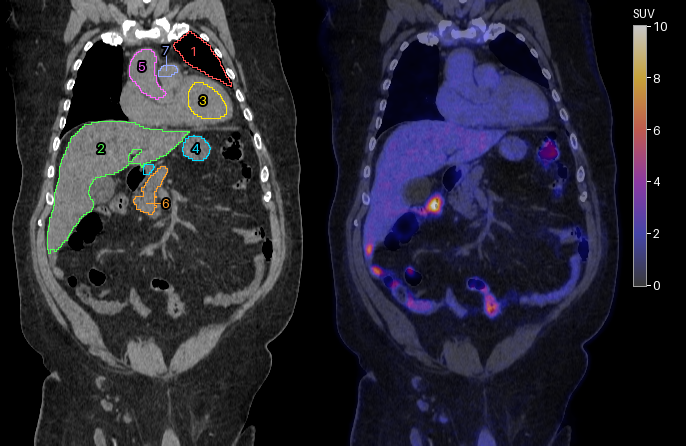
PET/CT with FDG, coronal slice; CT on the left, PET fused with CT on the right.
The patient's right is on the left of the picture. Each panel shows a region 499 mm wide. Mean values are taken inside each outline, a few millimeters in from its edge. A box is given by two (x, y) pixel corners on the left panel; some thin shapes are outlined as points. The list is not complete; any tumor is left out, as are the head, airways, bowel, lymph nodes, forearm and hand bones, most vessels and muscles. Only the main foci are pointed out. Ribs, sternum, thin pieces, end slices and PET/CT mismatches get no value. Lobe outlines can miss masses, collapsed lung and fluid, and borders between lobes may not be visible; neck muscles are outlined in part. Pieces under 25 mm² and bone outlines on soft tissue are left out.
The plane lies in the front part of the trunk.
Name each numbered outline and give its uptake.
1: upper lobe of the left lung, mean SUV 0.4
2: liver, mean SUV 2.2 outside the focus
3: left ventricle, mean SUV 1.6
4: stomach with its contents, mean SUV 1.5
5: aorta, mean SUV 1.8
6: pancreas, mean SUV 1.1
7: pulmonary artery, mean SUV 1.5
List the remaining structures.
Gallbladder: (89, 175)-(114, 204); mean SUV 0.3
Lower lobe of the right lung: (62, 126)-(69, 134)
Middle lobe of the right lung: (65, 82)-(126, 127); mean SUV 0.5
Upper lobe of the right lung: (73, 42)-(121, 92); mean SUV 0.4
Heart muscle: (170, 75)-(232, 125); mean SUV 1.3
Right atrium: (119, 82)-(155, 125); mean SUV 1.8
Right ventricle: (153, 101)-(184, 128); mean SUV 1.8
Top of the right ventricular outflow tract or start of the pulmonary artery: (160, 73)-(181, 90); mean SUV 1.9
Portal or splenic vein: (132, 150)-(137, 153)
Left clavicle: (155, 17)-(168, 32); mean SUV 1.2
Right clavicle: (122, 21)-(134, 36)
Sternum: (135, 28)-(159, 37)
Right ribs: (101, 33)-(116, 44) and (84, 42)-(90, 50) and (74, 59)-(80, 69) and (67, 80)-(73, 90) and (63, 100)-(69, 109) and (60, 117)-(65, 128) and (54, 138)-(58, 149) and (48, 166)-(53, 176) and (46, 192)-(52, 204) and (38, 220)-(40, 225)
Left ribs: (175, 23)-(187, 36) and (200, 35)-(207, 41) and (214, 49)-(221, 57) and (226, 68)-(233, 79) and (236, 91)-(242, 100) and (244, 108)-(251, 120) and (254, 135)-(260, 148) and (261, 168)-(267, 181)
Focal uptake at the edge of the liver, at (50, 245)-(55, 254): SUV up to 6.7 here. A focus of increased uptake lies in the lower chest or upper abdomen, left of the midline, at (231, 143)-(239, 156); SUV up to 4.7 here.
Further areas of uptake in the abdomen or pelvis: (105, 196)-(125, 212), (170, 301)-(180, 312), (56, 266)-(65, 274), (91, 269)-(95, 272), (170, 296)-(175, 298) and (76, 282)-(79, 286); highest among them: peak above the display maximum of SUV 10.